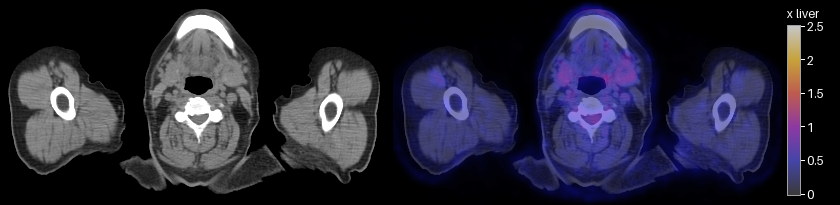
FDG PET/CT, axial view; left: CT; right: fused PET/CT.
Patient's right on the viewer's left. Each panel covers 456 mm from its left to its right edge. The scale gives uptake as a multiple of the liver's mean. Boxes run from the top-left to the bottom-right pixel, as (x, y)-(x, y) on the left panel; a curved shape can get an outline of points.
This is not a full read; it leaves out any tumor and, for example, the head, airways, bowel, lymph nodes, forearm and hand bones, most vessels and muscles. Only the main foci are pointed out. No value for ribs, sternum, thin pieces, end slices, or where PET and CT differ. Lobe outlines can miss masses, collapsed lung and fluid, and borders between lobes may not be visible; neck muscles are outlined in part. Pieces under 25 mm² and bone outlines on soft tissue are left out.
Level of the middle cervical spine.
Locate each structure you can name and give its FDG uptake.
Left humerus, (320, 94)-(342, 130), mean uptake 0.4 times the liver's. Right humerus, (51, 87)-(74, 119), mean uptake 0.4 times the liver's. The cervical vertebrae (parts of two levels) are at (189, 97)-(205, 105) and outline (188, 103) (195, 110) (202, 109) (206, 103) (210, 111) (218, 110) (221, 114) (220, 119) (209, 121) (203, 128) (199, 141) (195, 130) (175, 117) (177, 112) (185, 111) (184, 107).